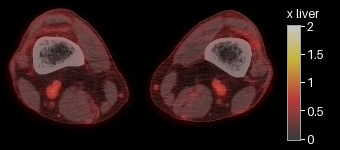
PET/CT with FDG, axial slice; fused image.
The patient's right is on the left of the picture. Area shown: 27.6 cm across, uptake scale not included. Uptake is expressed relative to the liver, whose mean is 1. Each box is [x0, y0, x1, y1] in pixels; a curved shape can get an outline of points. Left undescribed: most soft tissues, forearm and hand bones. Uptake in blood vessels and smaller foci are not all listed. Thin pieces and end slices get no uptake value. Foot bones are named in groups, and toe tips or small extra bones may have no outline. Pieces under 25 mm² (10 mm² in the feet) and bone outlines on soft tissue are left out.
The slice passes through the thighs.
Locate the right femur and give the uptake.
At [33, 36, 84, 74]; about 0.1 x liver.
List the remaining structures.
Left femur: [204, 37, 251, 76]; about 0.1 x liver